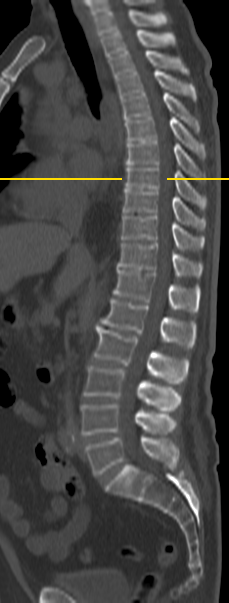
The yellow line on this side view shows where the following axial slice lies.
The line runs through the body of T8.
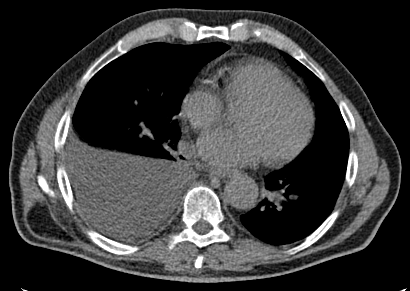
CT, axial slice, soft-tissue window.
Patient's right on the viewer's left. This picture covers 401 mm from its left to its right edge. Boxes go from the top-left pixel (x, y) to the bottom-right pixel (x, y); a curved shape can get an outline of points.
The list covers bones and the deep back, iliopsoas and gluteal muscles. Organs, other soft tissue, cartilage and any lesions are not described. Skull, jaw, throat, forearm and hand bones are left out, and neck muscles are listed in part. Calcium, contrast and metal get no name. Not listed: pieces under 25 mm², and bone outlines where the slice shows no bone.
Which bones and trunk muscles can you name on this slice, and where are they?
| Structure | Location |
|---|---|
| part of T7 | (195, 256) to (201, 267) |
| T8 | (169, 186) to (229, 247) |
| left rib 5 | (295, 51) to (323, 79) |
| left rib 6 | (339, 103) to (354, 128) |
| left rib 7 | (346, 153) to (355, 187) |
| left rib 8 | outline (335, 213) (328, 229) (315, 241) (297, 252) (287, 252) (302, 245) (307, 237) (311, 236) |
| right rib 5 | outline (112, 46) (115, 48) (118, 46) (123, 52) (102, 65) (94, 75) (84, 78) (89, 69) (112, 50) |
| right rib 6 | (55, 114) to (68, 148) |
| right rib 7 | (58, 169) to (72, 210) |
| right rib 8 | (90, 233) to (137, 253) |
| sternum | (195, 26) to (228, 38) |
| right scapula | (38, 177) to (52, 194) |
| left paraspinal muscles | (206, 245) to (261, 267) |
| right paraspinal muscles | (149, 243) to (195, 265) |